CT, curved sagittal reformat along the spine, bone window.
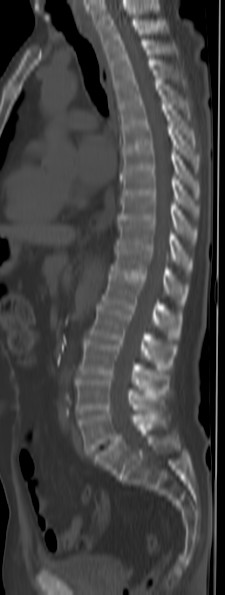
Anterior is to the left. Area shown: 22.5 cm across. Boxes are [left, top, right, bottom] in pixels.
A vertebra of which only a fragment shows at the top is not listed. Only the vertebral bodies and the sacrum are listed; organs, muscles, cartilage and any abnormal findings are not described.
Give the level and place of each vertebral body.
Vertebral levels from the top down:
T1: [91, 5, 107, 24]
T2: [101, 25, 117, 41]
T3: [105, 45, 126, 61]
T4: [111, 64, 133, 84]
T5: [116, 85, 138, 104]
T6: [120, 105, 145, 125]
T7: [123, 129, 152, 149]
T8: [123, 150, 154, 174]
T9: [122, 173, 155, 194]
T10: [122, 199, 155, 219]
T11: [120, 225, 154, 249]
T12: [115, 255, 149, 279]
L1: [104, 278, 140, 309]
L2: [93, 309, 129, 339]
L3: [82, 345, 119, 374]
L4: [77, 380, 110, 409]
L5: [80, 415, 114, 449]
Sacrum and coccyx: [95, 435, 198, 584]